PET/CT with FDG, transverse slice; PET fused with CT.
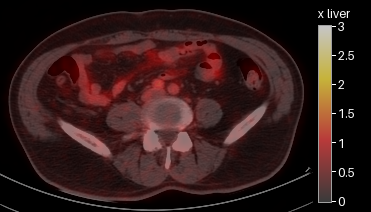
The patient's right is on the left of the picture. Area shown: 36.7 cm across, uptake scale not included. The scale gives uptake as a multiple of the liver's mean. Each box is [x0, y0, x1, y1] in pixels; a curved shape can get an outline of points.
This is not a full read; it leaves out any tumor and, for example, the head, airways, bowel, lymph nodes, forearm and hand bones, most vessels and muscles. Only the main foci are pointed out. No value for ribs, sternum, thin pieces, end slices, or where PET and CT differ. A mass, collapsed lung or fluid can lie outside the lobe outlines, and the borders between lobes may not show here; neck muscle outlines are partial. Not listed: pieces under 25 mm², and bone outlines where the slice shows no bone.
Lower abdomen, at the iliac crests.
| Structure | Location | Uptake |
|---|---|---|
| left common iliac artery | [167, 84, 178, 93] | - |
| right common iliac artery | [152, 79, 163, 90] | - |
| left common iliac vein | [156, 90, 163, 94] | - |
| right common iliac vein | [142, 89, 155, 99] | - |
| left deep back muscles | [174, 145, 223, 181] | mean uptake 0.2 times the liver's |
| right deep back muscles | [113, 148, 163, 184] | mean uptake 0.3 times the liver's |
| left psoas | [196, 99, 220, 125] | mean uptake 0.2 times the liver's |
| right psoas | [107, 102, 140, 130] | mean uptake 0.3 times the liver's |
| left ilium | outline 263,104 265,109 259,119 241,136 226,144 224,142 232,130 | - |
| right ilium | outline 60,121 91,135 108,149 109,154 100,154 73,138 62,128 | mean uptake 0.5 times the liver's |
| vertebrae (parts of two levels) | [178, 101, 191, 124] and [143, 124, 158, 149] and [179, 132, 191, 149] and [173, 138, 186, 151] and [149, 139, 159, 149] and [166, 149, 169, 167] | - |